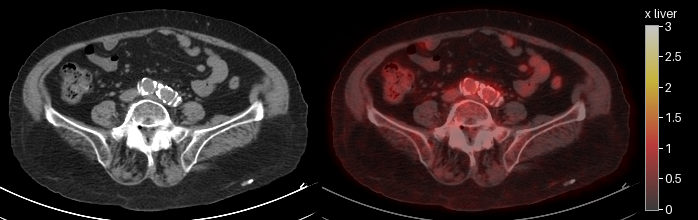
PET/CT with FDG, axial view; left: CT; right: fused PET/CT.
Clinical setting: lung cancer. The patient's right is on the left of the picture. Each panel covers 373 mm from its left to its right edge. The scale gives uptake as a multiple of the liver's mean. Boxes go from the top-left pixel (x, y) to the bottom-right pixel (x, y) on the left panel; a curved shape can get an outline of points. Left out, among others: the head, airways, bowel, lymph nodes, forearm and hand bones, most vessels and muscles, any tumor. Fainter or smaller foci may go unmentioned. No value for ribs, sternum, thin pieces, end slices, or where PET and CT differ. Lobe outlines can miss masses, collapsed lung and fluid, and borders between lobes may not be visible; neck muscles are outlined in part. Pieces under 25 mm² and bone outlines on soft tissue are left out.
Level of the iliac crests.
| Structure | Location | Uptake |
|---|---|---|
| left common iliac artery | (156, 85) to (180, 105) | about 0.9 x liver |
| right common iliac artery | (138, 78) to (155, 93) | about 1.0 x liver |
| left iliac vein | (145, 94) to (159, 101) | - |
| right common iliac vein | (120, 90) to (136, 101) | - |
| left paraspinal muscles | (156, 152) to (181, 184) | about 0.3 x liver |
| right paraspinal muscles | (111, 147) to (145, 182) | about 0.3 x liver |
| left gluteus medius | (201, 123) to (259, 159) | about 0.3 x liver |
| right gluteus medius | (54, 129) to (93, 158) | about 0.3 x liver |
| left psoas muscle | (182, 102) to (203, 122) | about 0.3 x liver |
| left iliacus muscle | (200, 117) to (222, 128) | - |
| right psoas muscle | (92, 101) to (115, 125) | about 0.3 x liver |
| left iliac bone | outline (256, 102) (262, 106) (260, 119) (231, 127) (211, 137) (199, 150) (195, 162) (187, 171) (184, 170) (181, 156) (196, 131) (225, 123) (243, 114) | about 0.4 x liver |
| right iliac bone | outline (48, 106) (73, 123) (101, 134) (110, 155) (107, 165) (104, 166) (98, 160) (95, 149) (84, 136) (50, 122) (46, 117) | about 0.5 x liver |
| sacrum | (162, 127) to (194, 142) and (112, 131) to (120, 138) | - |
| vertebra | (114, 100) to (170, 136) and outline (157, 135) (162, 138) (165, 147) (150, 153) (152, 164) (149, 165) (147, 155) (131, 144) (139, 136) (146, 146) (150, 146) | about 0.7 x liver |